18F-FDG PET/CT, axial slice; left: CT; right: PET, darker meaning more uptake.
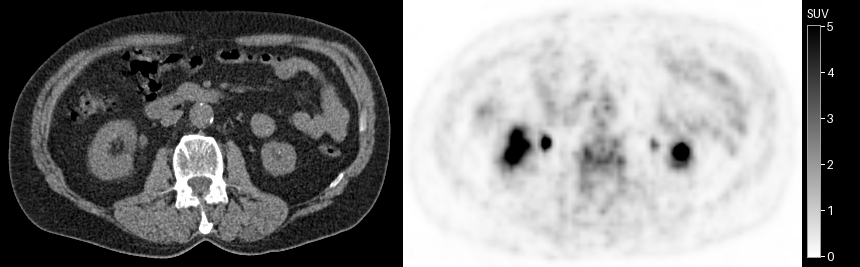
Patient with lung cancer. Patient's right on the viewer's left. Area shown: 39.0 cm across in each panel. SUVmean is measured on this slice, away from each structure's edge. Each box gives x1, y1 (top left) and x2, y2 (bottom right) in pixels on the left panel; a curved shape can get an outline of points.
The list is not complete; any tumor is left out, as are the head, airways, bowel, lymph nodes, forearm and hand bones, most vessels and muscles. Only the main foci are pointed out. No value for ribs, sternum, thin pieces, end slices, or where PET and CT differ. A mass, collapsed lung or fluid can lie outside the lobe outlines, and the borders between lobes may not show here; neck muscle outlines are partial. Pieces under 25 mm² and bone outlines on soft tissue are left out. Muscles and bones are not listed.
Abdomen.
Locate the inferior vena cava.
At x1=161 y1=111 x2=181 y2=125.
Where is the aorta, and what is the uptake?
At x1=188 y1=103 x2=212 y2=127; SUVmean 1.6.
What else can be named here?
Right kidney: x1=88 y1=120 x2=137 y2=179; SUVmean 2.9
Left kidney: x1=261 y1=141 x2=295 y2=174; SUVmean 3.8
Increased uptake in or close to the left kidney lies at x1=269 y1=143 x2=286 y2=161; peak above SUV 5, the top of the scale. On PET there is increased uptake at x1=101 y1=129 x2=126 y2=165 and x1=138 y1=136 x2=147 y2=149, in or next to the right kidney (brightest of these: peak above SUV 5, the top of the scale).